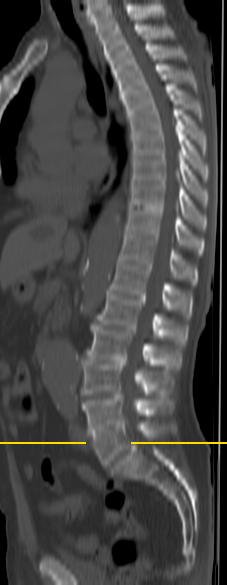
The yellow line on this side view shows where the following axial slice lies.
Level: L5.
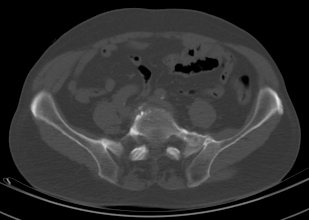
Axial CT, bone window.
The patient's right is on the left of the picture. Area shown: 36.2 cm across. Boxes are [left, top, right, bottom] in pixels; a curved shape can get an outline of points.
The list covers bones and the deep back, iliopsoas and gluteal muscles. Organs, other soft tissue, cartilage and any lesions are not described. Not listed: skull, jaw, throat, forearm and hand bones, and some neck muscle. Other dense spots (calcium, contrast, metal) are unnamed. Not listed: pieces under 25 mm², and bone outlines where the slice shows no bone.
On this slice:
- L5 vertebra: [123, 110, 187, 140] and [136, 155, 144, 159]
- Left ilium: outline 265,87 276,92 282,113 274,114 221,150 209,167 208,177 195,186 189,186 187,168 208,138 220,141 241,131 251,120 260,90
- Right ilium: outline 43,90 50,94 59,116 70,128 88,138 102,140 117,167 114,183 99,175 96,161 85,148 34,116 31,102
- Sacrum: [183, 133, 207, 156] and [103, 139, 122, 154] and [168, 148, 179, 157]
- Left deep back muscles: [160, 165, 182, 189]
- Right deep back muscles: [120, 163, 151, 189]
- Left gluteus maximus: [213, 171, 233, 179]
- Left gluteus medius: outline 272,117 276,118 275,126 262,144 238,162 226,168 215,169 215,162 225,151
- Right gluteus medius: outline 37,122 48,125 84,150 93,159 94,168 87,167 49,145 40,135
- Left psoas: [188, 101, 214, 126]
- Left iliacus: outline 251,110 250,119 241,129 226,137 217,138 214,136 215,133 223,129 239,126
- Right psoas: [94, 103, 119, 131]
- Right iliacus: [82, 131, 91, 135]